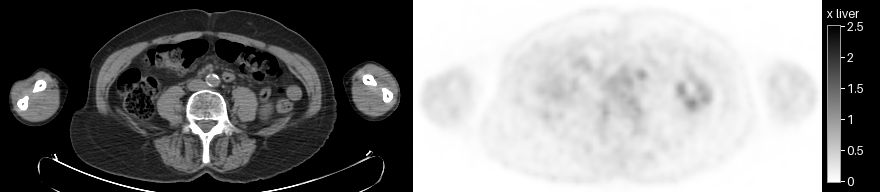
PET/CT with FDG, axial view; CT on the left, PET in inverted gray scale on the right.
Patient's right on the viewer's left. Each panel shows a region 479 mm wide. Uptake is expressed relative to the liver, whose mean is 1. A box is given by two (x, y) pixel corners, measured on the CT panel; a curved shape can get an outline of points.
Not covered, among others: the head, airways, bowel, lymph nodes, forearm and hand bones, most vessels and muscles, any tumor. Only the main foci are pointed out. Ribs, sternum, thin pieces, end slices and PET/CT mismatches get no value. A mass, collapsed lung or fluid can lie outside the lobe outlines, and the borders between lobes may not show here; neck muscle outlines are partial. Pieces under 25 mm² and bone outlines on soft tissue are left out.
Abdomen.
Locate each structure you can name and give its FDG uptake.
The aorta is at (209, 75)-(217, 84). The IVC is at (188, 80)-(204, 89). Left paraspinal muscles, (212, 136)-(253, 169), about 0.2 x liver. The right paraspinal muscles are at (155, 135)-(200, 170), about 0.3 x liver. Left psoas muscle (232, 88)-(255, 121): about 0.2 x liver. Right psoas muscle, (158, 87)-(181, 122), about 0.3 x liver. The vertebra is at (187, 91)-(236, 162), about 0.6 x liver.